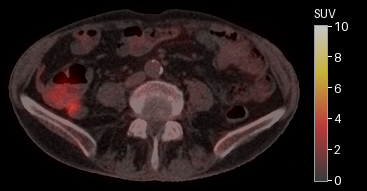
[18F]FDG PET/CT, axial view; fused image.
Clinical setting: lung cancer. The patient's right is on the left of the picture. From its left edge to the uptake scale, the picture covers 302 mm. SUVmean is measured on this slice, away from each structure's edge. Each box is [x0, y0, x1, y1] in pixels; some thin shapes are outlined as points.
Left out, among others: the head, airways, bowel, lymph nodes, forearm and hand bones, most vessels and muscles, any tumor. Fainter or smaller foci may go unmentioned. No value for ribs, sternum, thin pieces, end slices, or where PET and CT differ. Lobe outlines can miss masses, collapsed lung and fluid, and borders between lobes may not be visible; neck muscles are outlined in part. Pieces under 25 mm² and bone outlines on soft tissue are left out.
Lower abdomen, at the iliac crests.
Aorta, [144, 60, 162, 77], SUVmean about 0.8. Inferior vena cava at [128, 72, 145, 83]. Left deep back muscles [161, 146, 210, 179]: SUVmean about 0.4. Right deep back muscles [100, 138, 148, 177]: SUVmean about 0.4. The right gluteus medius is at [44, 123, 71, 140]. Left psoas [188, 81, 211, 111]: SUVmean about 0.6. Right psoas, [98, 83, 123, 108], SUVmean about 0.5. Left ilium, outline 280,107 285,111 276,122 240,140 222,157 215,156 215,144 223,136, SUVmean about 0.8. Right ilium outline 21,93 43,109 85,130 96,143 93,156 86,156 80,144 59,126 27,111 21,103: SUVmean about 0.7. Vertebrae (parts of two levels) [129, 81, 182, 114] and [128, 118, 145, 134] and [166, 121, 182, 139] and [134, 126, 145, 137] and [163, 127, 176, 140] and [152, 138, 157, 168]: SUVmean about 0.9.